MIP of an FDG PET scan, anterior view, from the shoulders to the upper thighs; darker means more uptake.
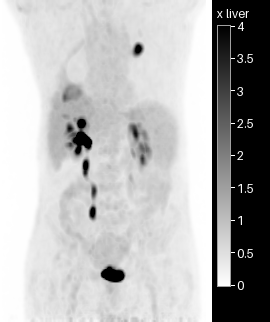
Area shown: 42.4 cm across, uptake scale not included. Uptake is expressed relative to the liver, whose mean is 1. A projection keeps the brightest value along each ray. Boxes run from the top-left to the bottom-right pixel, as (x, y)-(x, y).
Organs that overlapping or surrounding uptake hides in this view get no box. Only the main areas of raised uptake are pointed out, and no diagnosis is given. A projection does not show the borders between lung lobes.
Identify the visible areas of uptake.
From top to bottom:
- Liver: (46, 85)-(129, 172); projected value about 1.1 x the liver's mean
- Spleen: (129, 99)-(176, 175); projected value about 0.8 x the liver's mean
- Right kidney: (57, 111)-(92, 162); peak over 4 x liver, where the scale ends
- Left kidney: (124, 121)-(154, 167); peak uptake 3.9 times the liver's mean
- Urinary bladder: (96, 264)-(126, 282); peak over 4 x liver, where the scale ends
There is a focus of increased uptake in the left lung field, in or next to the left lower lobe (peak over 4 x liver, where the scale ends), at (131, 42)-(143, 56). A focus of increased uptake lies in the chest, right of the midline, at (61, 89)-(70, 102); peak uptake 2.5 times the liver's mean.
Further areas of uptake project over the abdomen or pelvis at (88, 204)-(95, 220) and (90, 184)-(96, 197); brightest of these: peak over 4 x liver, where the scale ends.